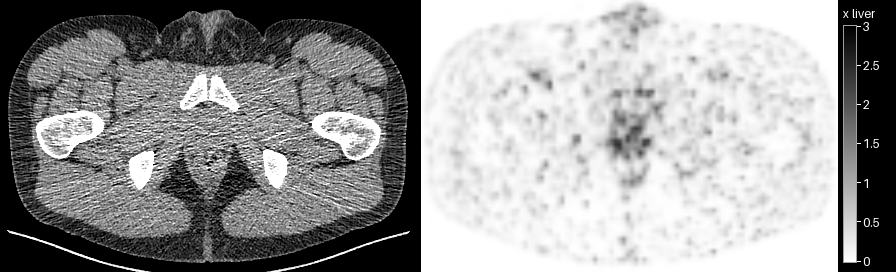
18F-FDG PET/CT, axial slice; left: CT; right: PET, darker meaning more uptake.
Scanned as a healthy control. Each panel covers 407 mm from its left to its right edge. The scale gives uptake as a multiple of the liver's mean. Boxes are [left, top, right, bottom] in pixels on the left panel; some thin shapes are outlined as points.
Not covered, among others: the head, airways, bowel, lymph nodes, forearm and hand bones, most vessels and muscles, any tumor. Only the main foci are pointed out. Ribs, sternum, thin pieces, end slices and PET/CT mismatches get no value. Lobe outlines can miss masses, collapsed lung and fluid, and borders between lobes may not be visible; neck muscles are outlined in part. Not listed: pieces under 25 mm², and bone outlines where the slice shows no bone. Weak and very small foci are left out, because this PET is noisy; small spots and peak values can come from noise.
Pelvic level.
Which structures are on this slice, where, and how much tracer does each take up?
Structures:
- Left gluteus maximus: [225, 165, 378, 236]; about 0.2 x liver
- Right gluteus maximus: [40, 163, 189, 234]; about 0.2 x liver
- Left iliopsoas muscle: [302, 77, 332, 107]; about 0.2 x liver
- Right iliopsoas muscle: [84, 78, 112, 108]; about 0.3 x liver
- Left ischium: [262, 149, 287, 188]; about 0.4 x liver
- Left pubis: [210, 74, 238, 111]; about 1.1 x liver
- Right ischium: [130, 151, 153, 188]; about 0.2 x liver
- Right pubis: [181, 74, 206, 110]; about 0.8 x liver
- Left femur: [312, 111, 380, 159]; about 0.1 x liver
- Right femur: [36, 110, 103, 158]; about 0.2 x liver